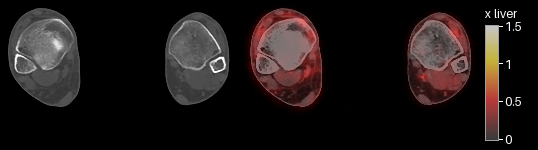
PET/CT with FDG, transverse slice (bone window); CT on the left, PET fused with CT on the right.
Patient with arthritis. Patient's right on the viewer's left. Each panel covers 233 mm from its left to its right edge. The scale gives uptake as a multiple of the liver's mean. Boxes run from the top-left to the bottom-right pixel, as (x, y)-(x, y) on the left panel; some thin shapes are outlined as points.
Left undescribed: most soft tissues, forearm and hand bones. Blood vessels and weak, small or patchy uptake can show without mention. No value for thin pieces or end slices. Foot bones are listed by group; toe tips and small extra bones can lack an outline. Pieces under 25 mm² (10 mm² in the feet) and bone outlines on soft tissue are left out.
The slice passes through the ankles or feet.
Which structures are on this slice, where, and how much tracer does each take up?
Left fibula (209, 55)-(226, 72): mean uptake 0.1 times the liver's. The right fibula is at (14, 51)-(36, 72), mean uptake 0.1 times the liver's. Left tibia (169, 19)-(222, 70): mean uptake 0.1 times the liver's. Right tibia, (15, 18)-(73, 69), mean uptake 0.1 times the liver's.